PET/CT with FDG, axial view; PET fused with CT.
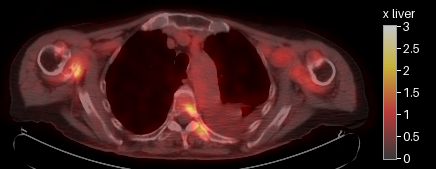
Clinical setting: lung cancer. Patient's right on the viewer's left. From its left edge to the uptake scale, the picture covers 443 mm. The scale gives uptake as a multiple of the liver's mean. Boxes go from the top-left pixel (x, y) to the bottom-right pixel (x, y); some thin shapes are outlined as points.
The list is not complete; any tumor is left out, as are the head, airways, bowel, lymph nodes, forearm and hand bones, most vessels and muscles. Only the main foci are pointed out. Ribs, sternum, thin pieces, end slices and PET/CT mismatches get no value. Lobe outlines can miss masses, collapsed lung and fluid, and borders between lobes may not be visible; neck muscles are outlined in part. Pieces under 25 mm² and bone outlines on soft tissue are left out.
Chest.
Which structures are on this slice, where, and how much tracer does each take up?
| Structure | Location | Uptake |
|---|---|---|
| right lower lobe | outline (170, 104) (165, 118) (153, 130) (143, 134) (130, 130) | - |
| left upper lobe | (204, 31) to (268, 117) | mean uptake 0.3 times the liver's |
| right upper lobe | (105, 31) to (185, 128) | mean uptake 0.2 times the liver's |
| aorta | (193, 56) to (218, 108) | mean uptake 0.7 times the liver's |
| left deep back muscles | (188, 133) to (207, 147) | - |
| right deep back muscles | (160, 132) to (180, 146) | mean uptake 0.4 times the liver's |
| left humerus | (307, 57) to (334, 85) | mean uptake 0.4 times the liver's |
| right humerus | (38, 45) to (73, 78) | mean uptake 0.4 times the liver's |
| left scapula | outline (285, 105) (289, 109) (282, 121) (278, 125) (271, 127) (256, 143) (249, 145) (249, 142) (258, 138) | - |
| right scapula | outline (80, 91) (85, 91) (88, 94) (107, 129) (120, 142) (111, 138) (97, 116) (86, 110) (80, 97) and (70, 64) to (80, 77) | - |
| sternum | (167, 13) to (212, 30) | - |
| vertebrae (parts of three levels) | (178, 86) to (191, 94) and (172, 92) to (196, 116) and (169, 122) to (180, 130) and (186, 122) to (196, 129) and (181, 125) to (196, 148) and (198, 132) to (206, 140) and (159, 133) to (168, 139) | mean uptake 1.2 times the liver's |
| right ribs | (100, 81) to (105, 92) and (103, 101) to (110, 111) and outline (169, 115) (170, 118) (167, 126) (153, 139) (135, 139) (137, 136) (139, 137) (144, 134) (155, 132) (164, 124) and (112, 119) to (121, 129) | - |
| left ribs | (269, 85) to (274, 98) and (262, 104) to (269, 114) and outline (196, 116) (199, 116) (201, 121) (216, 135) (230, 138) (234, 141) (221, 142) (211, 139) (207, 132) (200, 126) (199, 121) (195, 118) and (249, 121) to (259, 131) | - |
There is a focus of increased uptake in the chest, left of the midline, next to a left rib and the spine (peak uptake 1.8 times the liver's mean), at (195, 122) to (206, 134). At the edge of a vertebra, degenerative change or muscle can take up FDG; infection, inflammation or a tumor can look the same.